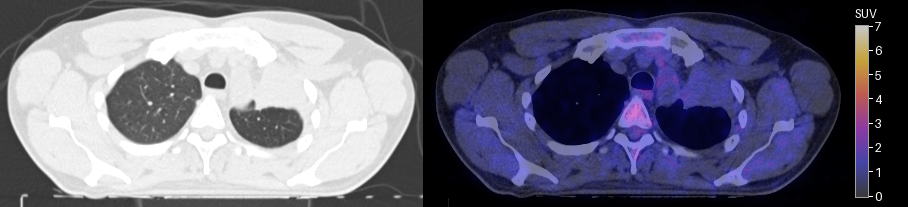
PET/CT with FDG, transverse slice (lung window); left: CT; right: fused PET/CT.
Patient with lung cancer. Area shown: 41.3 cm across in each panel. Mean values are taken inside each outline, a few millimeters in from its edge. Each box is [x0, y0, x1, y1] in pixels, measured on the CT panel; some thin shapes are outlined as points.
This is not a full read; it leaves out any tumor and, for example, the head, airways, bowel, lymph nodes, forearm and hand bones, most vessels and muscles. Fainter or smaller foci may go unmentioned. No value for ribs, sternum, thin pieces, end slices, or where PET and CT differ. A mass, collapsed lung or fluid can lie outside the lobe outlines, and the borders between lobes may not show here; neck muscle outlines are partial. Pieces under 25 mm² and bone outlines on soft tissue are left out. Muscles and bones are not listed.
The slice passes through the chest.
On this slice:
- Left upper lobe: [230, 100, 303, 148]; SUVmean 0.6
- Right upper lobe: [105, 58, 201, 143]; SUVmean 0.4
- Aorta: [233, 83, 247, 100]